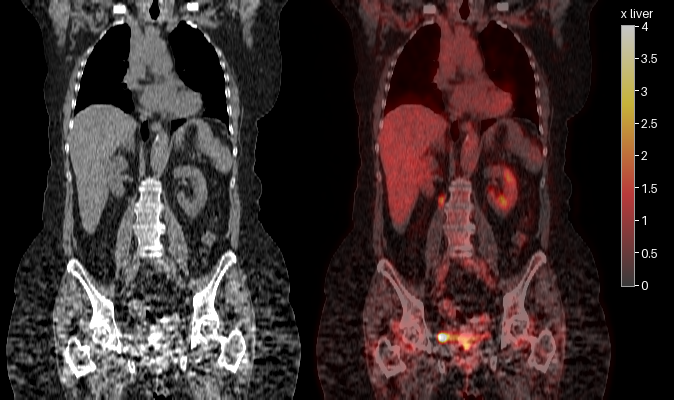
[18F]FDG PET/CT, coronal slice; CT on the left, PET fused with CT on the right.
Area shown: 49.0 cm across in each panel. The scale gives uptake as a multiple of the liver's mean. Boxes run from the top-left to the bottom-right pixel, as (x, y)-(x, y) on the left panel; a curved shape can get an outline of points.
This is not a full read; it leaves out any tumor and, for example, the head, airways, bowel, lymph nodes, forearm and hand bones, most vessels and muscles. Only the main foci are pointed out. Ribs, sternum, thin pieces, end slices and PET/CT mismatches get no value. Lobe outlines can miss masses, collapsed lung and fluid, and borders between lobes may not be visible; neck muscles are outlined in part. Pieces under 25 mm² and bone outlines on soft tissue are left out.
The plane lies in the middle of the trunk.
[{"structure": "right adrenal gland", "location": "(123, 137)-(134, 152)"}, {"structure": "left kidney", "location": "(173, 166)-(206, 218)", "uptake": "mean uptake 1.2 times the liver's"}, {"structure": "right kidney", "location": "(105, 156)-(127, 196)", "uptake": "mean uptake 1.0 times the liver's"}, {"structure": "liver", "location": "(70, 103)-(136, 233)", "uptake": "here 1.1 times the whole liver's mean"}, {"structure": "left lower lobe", "location": "(204, 100)-(227, 124) and (171, 122)-(181, 127)", "uptake": "mean uptake 0.2 times the liver's"}, {"structure": "right lower lobe", "location": "(75, 91)-(132, 111) and (141, 122)-(148, 140)", "uptake": "mean uptake 0.5 times the liver's"}, {"structure": "right middle lobe", "location": "(80, 75)-(129, 93)", "uptake": "mean uptake 0.3 times the liver's"}, {"structure": "left upper lobe", "location": "(168, 22)-(224, 102)", "uptake": "mean uptake 0.2 times the liver's"}, {"structure": "right upper lobe", "location": "(83, 25)-(129, 77)", "uptake": "mean uptake 0.3 times the liver's"}, {"structure": "spleen", "location": "outline (191, 119) (202, 119) (203, 122) (206, 122) (216, 140) (220, 141) (222, 146) (227, 147) (229, 150) (232, 165) (226, 174) (217, 171) (214, 168) (216, 165) (214, 159) (210, 158) (209, 155) (205, 155) (202, 149) (198, 149) (196, 124) (186, 125) (186, 130) (183, 131) (183, 140) (176, 146) (176, 131) (186, 122) (190, 122)", "uptake": "mean uptake 0.4 times the liver's"}, {"structure": "left thyroid lobe", "location": "(157, 9)-(167, 24)"}, {"structure": "right thyroid lobe", "location": "(143, 6)-(151, 21)"}, {"structure": "myocardium", "location": "(173, 91)-(201, 118)"}, {"structure": "left atrium", "location": "(141, 84)-(178, 111)", "uptake": "mean uptake 0.7 times the liver's"}, {"structure": "left ventricle", "location": "(174, 94)-(191, 111)", "uptake": "mean uptake 0.9 times the liver's"}, {"structure": "aorta", "location": "(150, 131)-(167, 171) and (143, 34)-(165, 58)", "uptake": "mean uptake 0.8 times the liver's"}, {"structure": "left iliac artery", "location": "(165, 259)-(174, 268)"}, {"structure": "left iliac vein", "location": "outline (152, 259) (164, 259) (172, 271) (183, 278) (185, 290) (181, 290) (176, 278) (173, 277) (170, 271) (166, 271) (165, 268) (155, 268)"}, {"structure": "right iliac vein", "location": "(126, 253)-(139, 286)"}, {"structure": "inferior vena cava", "location": "(141, 109)-(151, 121)"}, {"structure": "portal and splenic vein", "location": "(197, 153)-(200, 155)"}, {"structure": "pulmonary artery", "location": "(149, 56)-(171, 74)", "uptake": "mean uptake 0.7 times the liver's"}, {"structure": "left gluteus medius", "location": "(225, 266)-(250, 324)", "uptake": "mean uptake 0.3 times the liver's"}, {"structure": "right gluteus medius", "location": "(53, 275)-(80, 343)", "uptake": "mean uptake 0.3 times the liver's"}, {"structure": "left gluteus minimus", "location": "(216, 287)-(230, 324)"}, {"structure": "right gluteus minimus", "location": "(73, 287)-(92, 336)", "uptake": "mean uptake 0.6 times the liver's"}, {"structure": "left psoas", "location": "(165, 206)-(186, 271)", "uptake": "mean uptake 0.3 times the liver's"}, {"structure": "left iliopsoas", "location": "(190, 262)-(218, 293)", "uptake": "mean uptake 0.3 times the liver's"}, {"structure": "right psoas", "location": "(116, 203)-(132, 274)", "uptake": "mean uptake 0.3 times the liver's"}, {"structure": "right iliopsoas", "location": "(90, 278)-(113, 299)", "uptake": "mean uptake 0.3 times the liver's"}, {"structure": "left ilium and acetabulum", "location": "outline (225, 253) (233, 253) (235, 261) (228, 266) (220, 278) (213, 297) (213, 308) (218, 321) (215, 324) (203, 325) (201, 333) (206, 334) (205, 343) (199, 343) (198, 346) (193, 346) (192, 349) (190, 341) (194, 315) (193, 297) (203, 291) (204, 287) (207, 287) (210, 281) (213, 280)", "uptake": "mean uptake 0.5 times the liver's"}, {"structure": "left inferior pubic (ischiopubic) ramus and ischium", "location": "(178, 356)-(186, 371)"}, {"structure": "right ilium and acetabulum", "location": "outline (73, 259) (79, 262) (82, 271) (85, 272) (95, 290) (112, 303) (112, 318) (118, 331) (120, 352) (117, 352) (116, 349) (108, 349) (106, 346) (108, 334) (101, 327) (99, 330) (96, 327) (92, 327) (93, 309) (86, 287) (83, 286) (75, 274) (67, 271) (68, 262) (72, 262)", "uptake": "mean uptake 0.6 times the liver's"}, {"structure": "right inferior pubic (ischiopubic) ramus and ischium", "location": "(127, 359)-(134, 374)"}, {"structure": "left clavicle", "location": "(187, 3)-(197, 11)"}, {"structure": "right clavicle", "location": "(114, 6)-(124, 11)"}, {"structure": "left femur", "location": "(201, 319)-(245, 371)", "uptake": "mean uptake 0.5 times the liver's"}, {"structure": "right femur", "location": "(65, 328)-(107, 377)", "uptake": "mean uptake 0.5 times the liver's"}, {"structure": "vertebrae (parts of five levels)", "location": "(143, 178)-(159, 183) and (136, 187)-(161, 205) and (133, 209)-(161, 227) and (137, 228)-(160, 249) and (143, 253)-(160, 255)", "uptake": "mean uptake 0.7 times the liver's"}, {"structure": "right ribs", "location": "(114, 19)-(122, 24) and (100, 31)-(104, 36) and (88, 47)-(92, 52) and (82, 59)-(85, 65) and (78, 72)-(82, 77) and (75, 84)-(79, 90) and (72, 100)-(75, 108) and (70, 122)-(72, 127) and (65, 144)-(68, 152) and (67, 172)-(70, 180)"}, {"structure": "left ribs", "location": "(187, 22)-(195, 27) and (204, 34)-(209, 40) and (216, 47)-(220, 55) and (220, 62)-(224, 68) and (224, 75)-(227, 80) and (225, 87)-(229, 96) and (227, 106)-(230, 115) and (229, 125)-(233, 133) and (234, 147)-(236, 155) and (231, 178)-(234, 186)"}]
Increased uptake in or close to the left kidney lies at (190, 197)-(194, 202); peak uptake 2.2 times the liver's mean.
There is increased uptake at (128, 331)-(159, 349) (peak above 4 times the liver's mean, the top of the scale).